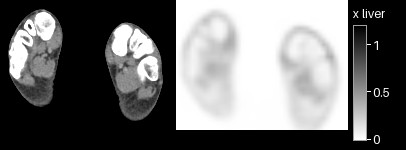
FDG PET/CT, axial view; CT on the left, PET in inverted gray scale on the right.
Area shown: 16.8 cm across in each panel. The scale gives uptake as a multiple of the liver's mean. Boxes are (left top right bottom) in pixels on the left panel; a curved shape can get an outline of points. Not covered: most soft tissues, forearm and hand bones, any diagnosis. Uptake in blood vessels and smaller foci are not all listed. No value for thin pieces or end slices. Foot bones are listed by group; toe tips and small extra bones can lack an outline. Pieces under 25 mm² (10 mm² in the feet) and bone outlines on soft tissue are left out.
The slice passes through the ankles or feet.
Left tarsal and metatarsal bones (112 25 157 80): mean uptake 0.1 times the liver's. Right metatarsal bones (10 12 54 76): mean uptake 0.1 times the liver's.